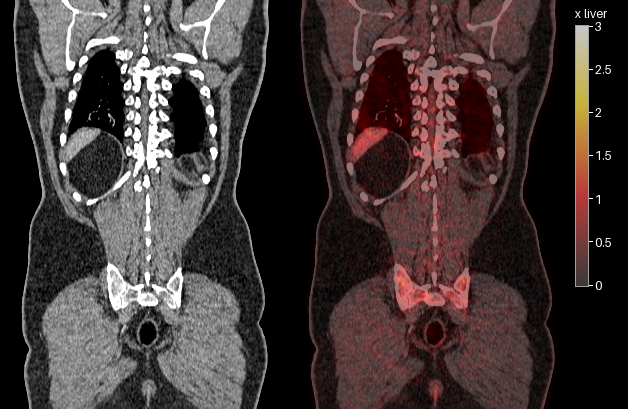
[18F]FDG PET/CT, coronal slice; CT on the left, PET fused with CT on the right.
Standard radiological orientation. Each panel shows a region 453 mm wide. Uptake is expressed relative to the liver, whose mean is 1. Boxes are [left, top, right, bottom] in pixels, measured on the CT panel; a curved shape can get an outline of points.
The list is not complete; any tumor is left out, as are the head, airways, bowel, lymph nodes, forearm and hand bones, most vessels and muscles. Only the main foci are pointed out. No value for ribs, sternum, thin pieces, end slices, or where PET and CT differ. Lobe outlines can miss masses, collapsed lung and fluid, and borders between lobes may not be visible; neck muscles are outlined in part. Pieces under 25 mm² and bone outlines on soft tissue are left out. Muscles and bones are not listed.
The plane lies in the back part of the trunk.
| Structure | Location | Uptake |
|---|---|---|
| liver | [65, 128, 99, 160] | mean uptake on this slice 0.9 times the whole liver's mean |
| lower lobe of the left lung | [168, 75, 205, 153] | about 0.3 x liver |
| lower lobe of the right lung | [69, 58, 123, 140] | about 0.4 x liver |
| upper lobe of the right lung | [87, 51, 113, 70] | - |